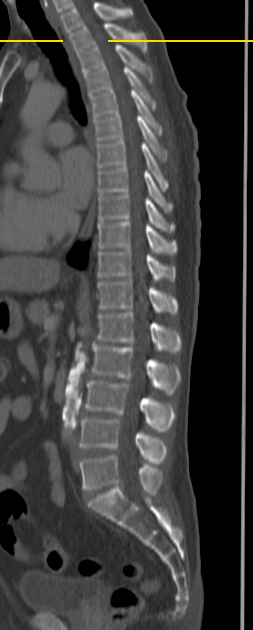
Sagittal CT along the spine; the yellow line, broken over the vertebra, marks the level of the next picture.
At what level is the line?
The line crosses the T2 vertebral body.
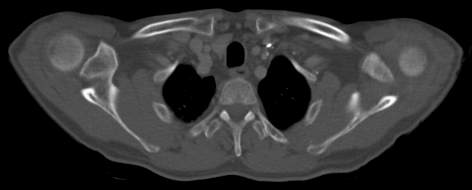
Transverse CT slice, bone window.
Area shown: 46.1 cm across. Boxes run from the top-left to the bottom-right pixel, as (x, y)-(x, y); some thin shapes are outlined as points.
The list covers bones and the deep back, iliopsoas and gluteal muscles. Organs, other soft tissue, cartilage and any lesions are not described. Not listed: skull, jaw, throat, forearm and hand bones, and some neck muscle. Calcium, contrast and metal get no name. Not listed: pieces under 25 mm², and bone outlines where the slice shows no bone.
T2 at (220, 77)-(256, 104) and (223, 119)-(248, 145). Part of T3: (205, 119)-(219, 136) and (252, 120)-(265, 138) and (245, 111)-(253, 119) and (220, 111)-(228, 118). The left rib 1 is at (292, 63)-(315, 81). Left rib 2: (305, 100)-(321, 124). The left rib 3 is at outline (256, 104) (263, 117) (274, 128) (278, 129) (287, 141) (276, 140) (267, 133) (255, 112). The right rib 1 is at (154, 62)-(178, 82). Right rib 2: (154, 103)-(170, 122). Right rib 3 at (190, 108)-(218, 135). The left clavicle is at outline (292, 17) (329, 24) (345, 33) (350, 39) (349, 43) (346, 45) (313, 30) (280, 22) (283, 18) and (256, 19)-(277, 32). Right clavicle at (132, 18)-(213, 38). Left humerus at (395, 44)-(428, 81). Right humerus: (46, 32)-(85, 73). Left scapula at outline (352, 93) (361, 95) (366, 108) (383, 95) (401, 94) (392, 105) (370, 115) (322, 151) (316, 153) (309, 149) (309, 145) (321, 143) (349, 121) (345, 120) (349, 116) (344, 109) and (362, 51)-(394, 84) and (409, 55)-(433, 88). Right scapula at outline (101, 41) (115, 52) (117, 65) (111, 82) (120, 91) (117, 110) (131, 130) (158, 147) (155, 151) (147, 150) (80, 93) (80, 89) (92, 83) (80, 77) (79, 70) (96, 52). The left paraspinal muscles are at (242, 128)-(267, 153). Right paraspinal muscles at (202, 126)-(231, 153).